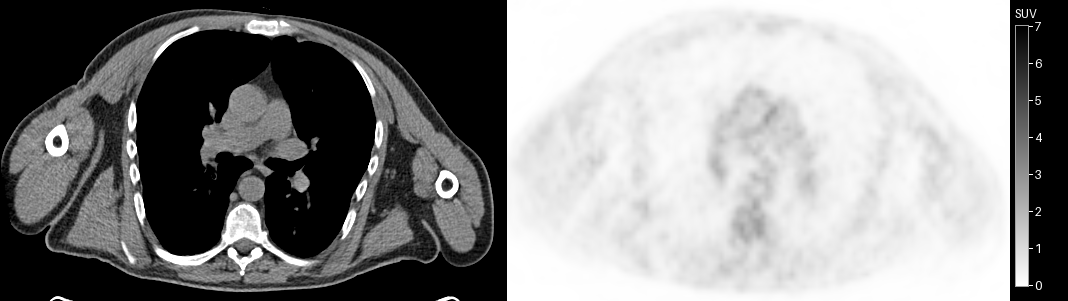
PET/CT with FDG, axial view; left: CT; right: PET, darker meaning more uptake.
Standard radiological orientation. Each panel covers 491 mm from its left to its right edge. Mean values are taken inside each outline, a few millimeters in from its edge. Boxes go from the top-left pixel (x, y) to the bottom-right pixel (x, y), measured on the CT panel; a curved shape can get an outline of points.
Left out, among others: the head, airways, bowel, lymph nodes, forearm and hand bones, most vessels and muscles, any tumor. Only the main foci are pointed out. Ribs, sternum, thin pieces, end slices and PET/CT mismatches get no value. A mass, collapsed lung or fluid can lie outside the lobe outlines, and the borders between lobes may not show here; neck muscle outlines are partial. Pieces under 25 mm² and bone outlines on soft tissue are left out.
Thoracic level.
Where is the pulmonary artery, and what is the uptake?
At (208, 98) to (290, 154) and (295, 175) to (308, 191); mean SUV 1.3.
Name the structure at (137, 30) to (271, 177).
Upper lobe of the right lung, mean SUV 0.3.
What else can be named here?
Right humerus: (45, 124) to (68, 156); mean SUV 0.6
Aorta: (229, 84) to (265, 120) and (238, 176) to (265, 200); mean SUV 1.3
Right scapula: (124, 245) to (134, 261)
Lower lobe of the right lung: (143, 156) to (251, 254); mean SUV 0.5
Lower lobe of the left lung: (264, 172) to (348, 257); mean SUV 0.5
Left paraspinal muscles: (249, 258) to (287, 277); mean SUV 0.9
Sternum: (247, 20) to (280, 34)
Right ribs: (154, 27) to (196, 61) and (129, 104) to (136, 131) and (127, 141) to (136, 157) and (131, 164) to (139, 183) and (135, 193) to (143, 225) and outline (223, 235) (227, 246) (197, 264) (172, 262) (157, 252) (159, 249) (175, 256) (201, 255) (217, 247)
Left ribs: (355, 62) to (374, 95) and (375, 123) to (382, 146) and (368, 156) to (377, 174) and (357, 181) to (365, 200) and (341, 210) to (354, 239) and (261, 232) to (307, 264)
Upper lobe of the left lung: (272, 36) to (374, 202); mean SUV 0.3
Vertebrae (parts of two levels): (226, 204) to (262, 243) and (252, 247) to (260, 252) and (228, 249) to (236, 254) and (228, 253) to (262, 268); mean SUV 2.1
Middle lobe of the right lung: (160, 141) to (199, 168)
Left humerus: (436, 170) to (457, 197); mean SUV 0.5
Right paraspinal muscles: (206, 258) to (236, 274); mean SUV 1.2